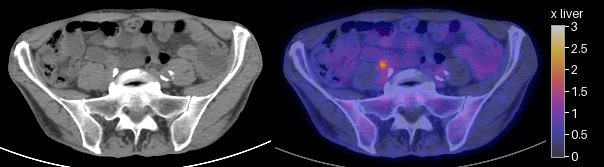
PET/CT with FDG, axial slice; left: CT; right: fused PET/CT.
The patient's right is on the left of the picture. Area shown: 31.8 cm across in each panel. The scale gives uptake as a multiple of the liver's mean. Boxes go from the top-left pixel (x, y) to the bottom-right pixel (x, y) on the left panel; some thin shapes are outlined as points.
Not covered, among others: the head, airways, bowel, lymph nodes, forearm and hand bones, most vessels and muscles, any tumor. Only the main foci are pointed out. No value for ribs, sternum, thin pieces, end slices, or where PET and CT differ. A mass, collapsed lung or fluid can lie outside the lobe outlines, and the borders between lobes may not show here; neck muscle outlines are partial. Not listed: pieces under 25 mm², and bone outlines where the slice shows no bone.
The slice passes through the pelvis.
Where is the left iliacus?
Outline (232, 52) (232, 66) (216, 86) (199, 95) (190, 92) (192, 88) (221, 72).
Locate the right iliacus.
At (52, 88) to (81, 98).
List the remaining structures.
Sacrum: (83, 83) to (189, 140); mean uptake 0.8 times the liver's
Right gluteus medius: outline (15, 70) (73, 120) (76, 133) (50, 118) (32, 93) (17, 79); mean uptake 0.4 times the liver's
Left deep back muscles: (141, 131) to (168, 154); mean uptake 0.5 times the liver's
Right iliac artery: (107, 63) to (119, 75)
Right psoas: (78, 64) to (104, 88); mean uptake 0.4 times the liver's
Left gluteus medius: outline (251, 51) (258, 57) (256, 73) (233, 104) (212, 125) (199, 129) (200, 121) (209, 107) (239, 75); mean uptake 0.4 times the liver's
Left gluteus maximus: (194, 121) to (226, 145); mean uptake 0.3 times the liver's
Right deep back muscles: (103, 130) to (131, 155); mean uptake 0.4 times the liver's
Right ilium: outline (23, 41) (27, 43) (32, 67) (40, 81) (60, 98) (81, 101) (84, 110) (99, 125) (101, 133) (98, 153) (83, 145) (80, 129) (70, 113) (21, 68) (14, 51); mean uptake 0.7 times the liver's
Left ilium: outline (236, 27) (248, 32) (241, 63) (205, 106) (189, 142) (175, 150) (171, 126) (187, 110) (192, 97) (204, 97) (212, 93) (231, 69) (235, 61) (233, 31); mean uptake 0.7 times the liver's
Vertebra: (121, 70) to (144, 81)
Right iliac vein: (105, 75) to (112, 84)
Left iliac vein: (149, 68) to (167, 86)
Left psoas: (169, 60) to (193, 84); mean uptake 0.3 times the liver's
Left iliac artery: (159, 70) to (171, 80)
Right gluteus maximus: (63, 134) to (76, 146)
There is also increased uptake at (105, 62) to (109, 66) (peak uptake 2.5 times the liver's mean), outside the named organs.